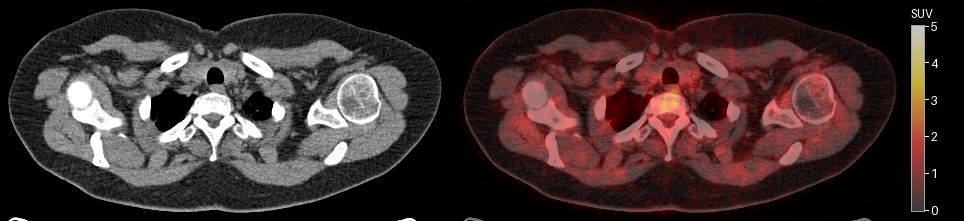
18F-FDG PET/CT, transverse slice; left: CT; right: fused PET/CT.
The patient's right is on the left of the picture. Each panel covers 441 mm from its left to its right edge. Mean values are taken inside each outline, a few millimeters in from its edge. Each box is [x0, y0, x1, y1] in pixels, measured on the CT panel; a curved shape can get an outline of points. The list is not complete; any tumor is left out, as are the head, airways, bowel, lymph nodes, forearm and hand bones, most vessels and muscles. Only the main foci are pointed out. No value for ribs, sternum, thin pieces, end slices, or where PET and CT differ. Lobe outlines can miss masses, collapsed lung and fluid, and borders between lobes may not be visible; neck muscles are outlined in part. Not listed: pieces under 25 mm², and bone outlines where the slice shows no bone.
Lower neck and top of the chest.
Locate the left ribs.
At [272, 102, 283, 120] and [233, 111, 260, 136].
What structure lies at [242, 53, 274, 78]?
Left clavicle, mean SUV 0.8.
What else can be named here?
Right clavicle: [160, 53, 188, 72]; mean SUV 0.6
Upper lobe of the left lung: [250, 95, 271, 118]
Right ribs: [141, 98, 151, 118] and outline 193,107 194,115 180,134 172,140 161,141 160,136 182,122
Left scapula: [308, 100, 348, 127] and [325, 142, 347, 164]; mean SUV 1.1
Left humerus: [337, 74, 380, 124]; mean SUV 0.8
Right scapula: outline 95,99 104,111 121,120 102,138 107,166 93,162 90,140 94,127 75,118 72,112; mean SUV 1.1
Right humerus: [67, 79, 94, 108]; mean SUV 0.7
Left paraspinal muscles: [221, 133, 248, 157]; mean SUV 1.0
Left lobe of the thyroid: [215, 62, 235, 83]
Right lobe of the thyroid: [194, 62, 214, 81]
Vertebrae (parts of two levels): [195, 93, 229, 114] and [221, 113, 234, 121] and [181, 116, 206, 140] and outline 224,121 234,121 221,133 215,147 215,158 210,160 213,154 212,142 196,124 206,124 210,128 215,128 and [233, 124, 246, 137]
Upper lobe of the right lung: [152, 91, 194, 129]; mean SUV 0.8
Right paraspinal muscles: [181, 135, 208, 157]; mean SUV 0.9